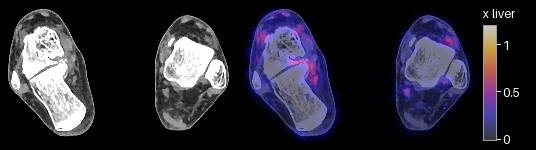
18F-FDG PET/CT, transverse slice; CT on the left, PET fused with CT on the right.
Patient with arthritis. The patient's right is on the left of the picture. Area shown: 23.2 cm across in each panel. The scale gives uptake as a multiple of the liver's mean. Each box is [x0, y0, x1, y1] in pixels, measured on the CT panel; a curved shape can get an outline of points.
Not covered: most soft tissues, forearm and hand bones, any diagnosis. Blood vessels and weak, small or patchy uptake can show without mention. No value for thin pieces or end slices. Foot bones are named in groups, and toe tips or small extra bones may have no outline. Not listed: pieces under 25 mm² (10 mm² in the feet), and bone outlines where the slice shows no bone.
The slice passes through the ankles or feet.
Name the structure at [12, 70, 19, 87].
Right fibula.
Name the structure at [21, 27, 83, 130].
Right tarsal bones, mean uptake 0.1 times the liver's.
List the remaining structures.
Left tibia: [167, 37, 176, 47]
Left fibula: [203, 59, 226, 87]; mean uptake 0.1 times the liver's
Left tarsal bones: [164, 36, 212, 87]; mean uptake 0.1 times the liver's